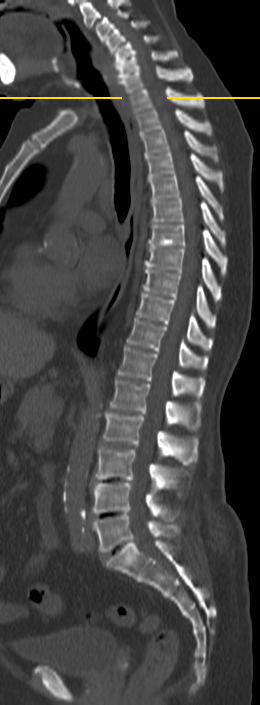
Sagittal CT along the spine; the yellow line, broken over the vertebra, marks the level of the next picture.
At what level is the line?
The slice is at T1.
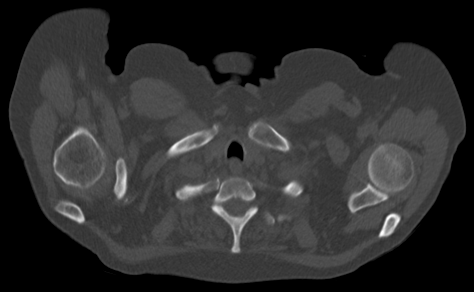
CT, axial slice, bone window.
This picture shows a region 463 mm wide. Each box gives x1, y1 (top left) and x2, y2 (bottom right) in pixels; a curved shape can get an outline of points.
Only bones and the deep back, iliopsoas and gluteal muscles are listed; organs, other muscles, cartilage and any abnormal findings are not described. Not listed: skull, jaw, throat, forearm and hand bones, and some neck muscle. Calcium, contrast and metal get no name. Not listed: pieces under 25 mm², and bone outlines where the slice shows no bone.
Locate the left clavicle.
At x1=248 y1=122 x2=291 y2=151.
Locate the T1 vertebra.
Outline 231,178 245,179 255,192 251,200 231,197 218,204 231,216 242,216 256,207 255,214 239,233 238,252 231,251 234,245 231,226 211,208 222,182.
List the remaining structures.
Right 1st rib: x1=176 y1=184 x2=212 y2=200
Right clavicle: x1=167 y1=125 x2=219 y2=157
Right scapula: x1=108 y1=159 x2=127 y2=202 and x1=55 y1=200 x2=84 y2=223
Right deep back muscles: x1=194 y1=216 x2=228 y2=243
Left deep back muscles: x1=243 y1=219 x2=276 y2=248
Part of T2: x1=265 y1=213 x2=273 y2=223
Left humerus: x1=367 y1=143 x2=414 y2=194
Left 2nd rib: x1=278 y1=214 x2=287 y2=220
Left scapula: x1=348 y1=182 x2=390 y2=214 and x1=379 y1=213 x2=400 y2=237
Right humerus: x1=53 y1=126 x2=105 y2=188
Left 1st rib: x1=282 y1=181 x2=301 y2=196